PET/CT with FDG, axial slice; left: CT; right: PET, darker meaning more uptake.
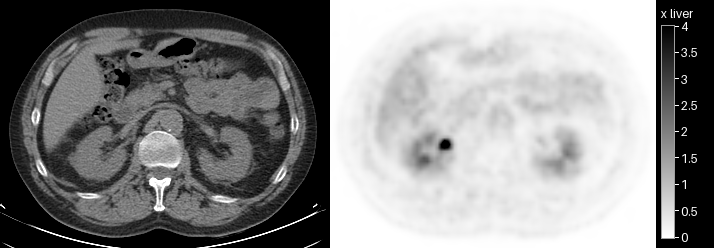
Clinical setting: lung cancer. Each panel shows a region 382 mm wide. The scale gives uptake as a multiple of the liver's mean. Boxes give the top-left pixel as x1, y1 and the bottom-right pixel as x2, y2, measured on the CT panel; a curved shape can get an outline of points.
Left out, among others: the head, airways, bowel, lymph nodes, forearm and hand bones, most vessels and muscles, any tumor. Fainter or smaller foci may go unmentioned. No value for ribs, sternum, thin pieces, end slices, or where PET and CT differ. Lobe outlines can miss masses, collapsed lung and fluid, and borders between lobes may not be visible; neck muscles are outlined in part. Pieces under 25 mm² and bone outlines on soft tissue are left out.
The slice passes through the abdomen.
[{"structure": "left kidney", "location": "x1=199 y1=127 x2=251 y2=180", "uptake": "mean uptake 1.3 times the liver's"}, {"structure": "right kidney", "location": "x1=73 y1=126 x2=126 y2=179", "uptake": "mean uptake 1.5 times the liver's"}, {"structure": "liver", "location": "outline 110,36 119,40 137,39 139,44 134,48 115,49 109,53 94,55 103,80 103,93 99,102 91,111 77,119 53,150 46,152 42,126 46,104 56,82 64,69 86,46 97,37 and x1=155 y1=37 x2=177 y2=48", "uptake": "mean uptake on this slice 1.0 times the whole liver's mean"}, {"structure": "pancreas", "location": "x1=132 y1=82 x2=162 y2=106", "uptake": "mean uptake 0.7 times the liver's"}, {"structure": "stomach", "location": "x1=136 y1=37 x2=198 y2=66", "uptake": "mean uptake 0.7 times the liver's"}, {"structure": "aorta", "location": "x1=160 y1=109 x2=182 y2=132", "uptake": "mean uptake 0.7 times the liver's"}, {"structure": "inferior vena cava", "location": "x1=135 y1=110 x2=145 y2=118"}, {"structure": "left deep back muscles", "location": "x1=166 y1=186 x2=230 y2=223", "uptake": "mean uptake 0.3 times the liver's"}, {"structure": "right deep back muscles", "location": "x1=81 y1=187 x2=152 y2=222", "uptake": "mean uptake 0.4 times the liver's"}, {"structure": "left psoas", "location": "x1=181 y1=157 x2=187 y2=172"}, {"structure": "right psoas", "location": "x1=130 y1=156 x2=138 y2=172"}, {"structure": "vertebrae (parts of two levels)", "location": "x1=140 y1=132 x2=176 y2=148 and x1=156 y1=161 x2=178 y2=167 and x1=149 y1=178 x2=169 y2=210"}, {"structure": "right ribs", "location": "x1=32 y1=109 x2=39 y2=124 and x1=36 y1=161 x2=46 y2=175 and x1=77 y1=193 x2=98 y2=198"}, {"structure": "left ribs", "location": "x1=292 y1=117 x2=298 y2=131 and x1=274 y1=168 x2=286 y2=182 and x1=212 y1=196 x2=236 y2=201"}]
Increased uptake in or close to the right kidney lies at x1=87 y1=155 x2=100 y2=165 and x1=108 y1=138 x2=121 y2=150; brightest of these: peak above 4 times the liver's mean, the top of the scale.